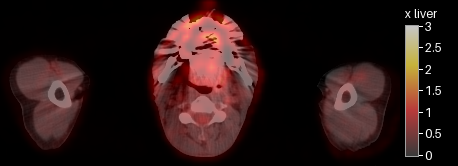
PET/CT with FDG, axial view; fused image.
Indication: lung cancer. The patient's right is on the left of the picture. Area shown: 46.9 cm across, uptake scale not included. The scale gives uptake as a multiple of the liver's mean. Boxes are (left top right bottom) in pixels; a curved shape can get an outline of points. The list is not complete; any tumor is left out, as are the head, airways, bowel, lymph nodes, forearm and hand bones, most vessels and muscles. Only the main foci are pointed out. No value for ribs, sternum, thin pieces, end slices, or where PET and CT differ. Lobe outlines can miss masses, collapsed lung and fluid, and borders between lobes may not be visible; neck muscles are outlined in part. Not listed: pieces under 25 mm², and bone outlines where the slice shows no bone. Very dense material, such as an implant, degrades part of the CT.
Level of the middle cervical spine.
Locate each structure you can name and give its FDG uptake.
| Structure | Location | Uptake |
|---|---|---|
| left humerus | (335 83 356 110) | mean uptake 0.3 times the liver's |
| right humerus | (48 80 70 107) | mean uptake 0.2 times the liver's |
| cervical vertebra | (191 96 215 112) and (220 103 225 108) and (209 111 225 123) and (180 114 193 123) | mean uptake 0.5 times the liver's |
A focus of increased uptake lies at the level of the middle of the neck, over 4 cm in front of the spine, near the midline, at (186 16 201 27); peak uptake 1.6 times the liver's mean. Focal uptake at the level of the middle of the neck, over 4 cm in front of the spine, at (204 35 217 42): peak uptake 1.6 times the liver's mean.